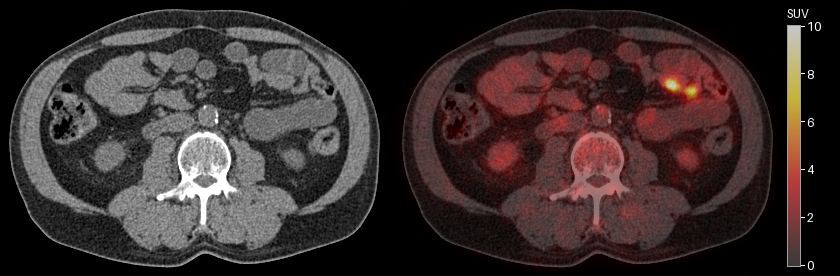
FDG PET/CT, axial slice; CT on the left, PET fused with CT on the right.
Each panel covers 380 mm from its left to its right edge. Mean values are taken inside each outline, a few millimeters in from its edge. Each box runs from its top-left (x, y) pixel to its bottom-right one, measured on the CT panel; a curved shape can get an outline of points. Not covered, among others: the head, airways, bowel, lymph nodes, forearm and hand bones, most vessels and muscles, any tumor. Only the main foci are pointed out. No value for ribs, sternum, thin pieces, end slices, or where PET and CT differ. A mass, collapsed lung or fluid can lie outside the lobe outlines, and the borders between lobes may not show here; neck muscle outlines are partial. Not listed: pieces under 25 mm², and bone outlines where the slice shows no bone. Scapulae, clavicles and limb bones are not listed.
Abdomen.
The left kidney is at (282, 149) to (303, 168). The right kidney is at (95, 141) to (124, 170), SUVmean 2.5. The aorta is at (198, 105) to (218, 125), SUVmean 2.0. Inferior vena cava at (170, 114) to (192, 130). Left deep back muscles, (210, 197) to (277, 244), SUVmean 0.9. The right deep back muscles are at (127, 201) to (198, 247), SUVmean 0.8. Left psoas, (232, 140) to (263, 184), SUVmean 0.9. The right psoas is at (144, 138) to (172, 187), SUVmean 1.0. Vertebra outline (198, 132) (214, 134) (228, 148) (231, 162) (224, 179) (235, 189) (226, 194) (221, 190) (208, 195) (204, 205) (204, 224) (201, 224) (201, 197) (197, 193) (185, 194) (183, 199) (178, 194) (158, 199) (159, 195) (177, 188) (181, 182) (179, 149) (187, 138): SUVmean 2.2.
Further areas of uptake in the abdomen or pelvis: (270, 77) to (304, 99); peak above SUV 10, the top of the scale.